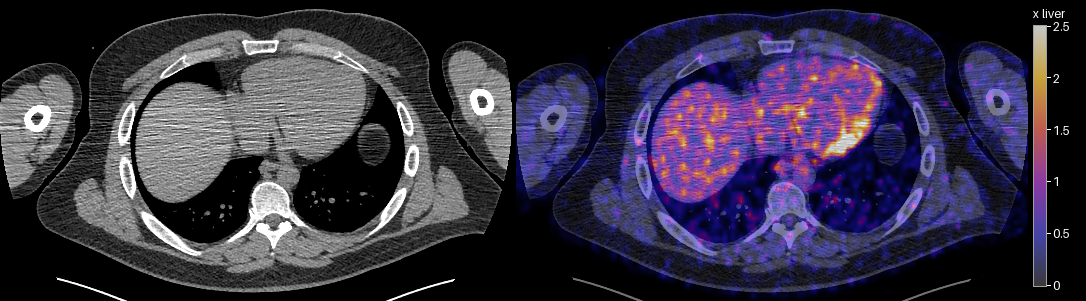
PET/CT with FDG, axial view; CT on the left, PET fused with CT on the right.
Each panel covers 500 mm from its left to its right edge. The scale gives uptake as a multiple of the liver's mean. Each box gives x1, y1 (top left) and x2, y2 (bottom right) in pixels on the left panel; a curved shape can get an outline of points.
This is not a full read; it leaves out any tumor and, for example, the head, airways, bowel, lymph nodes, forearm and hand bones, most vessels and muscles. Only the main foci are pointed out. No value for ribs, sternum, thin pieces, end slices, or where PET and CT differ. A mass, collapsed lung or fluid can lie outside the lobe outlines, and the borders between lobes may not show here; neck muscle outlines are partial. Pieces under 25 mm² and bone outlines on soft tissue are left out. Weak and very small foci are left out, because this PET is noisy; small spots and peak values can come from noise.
Lower chest and upper abdomen.
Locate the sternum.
At x1=243 y1=40 x2=278 y2=54.
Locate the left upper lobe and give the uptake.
At x1=348 y1=89 x2=403 y2=157; mean uptake 0.2 times the liver's.
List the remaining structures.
Right ventricle: x1=243 y1=57 x2=331 y2=115; mean uptake 0.9 times the liver's
Right ribs: x1=161 y1=62 x2=177 y2=76 and x1=118 y1=103 x2=134 y2=142 and x1=120 y1=157 x2=134 y2=195 and outline 143,211 174,234 184,247 197,251 196,255 184,252 155,235 144,222 141,216 and x1=228 y1=211 x2=257 y2=242
Myocardium: outline 337,66 356,71 364,80 364,109 353,130 336,147 320,155 301,155 281,132 281,110 304,83; mean uptake 1.6 times the liver's
Inferior vena cava: x1=241 y1=139 x2=268 y2=152
Right middle lobe: outline 199,62 214,62 221,78 220,94 197,83 176,83 153,97 140,114 144,101 159,82
Right lower lobe: outline 138,115 139,124 135,130 137,167 146,187 166,201 182,201 205,188 229,158 260,159 255,167 257,180 249,188 243,221 225,237 208,243 189,240 155,217 141,194 133,171 130,139; mean uptake 0.4 times the liver's
Left lower lobe: x1=293 y1=144 x2=403 y2=232; mean uptake 0.3 times the liver's
Aorta: x1=278 y1=165 x2=300 y2=187; mean uptake 0.8 times the liver's
Left ventricle: x1=289 y1=76 x2=357 y2=145; mean uptake 1.0 times the liver's
Left deep back muscles: x1=278 y1=231 x2=322 y2=258; mean uptake 0.3 times the liver's
Left ribs: x1=345 y1=57 x2=362 y2=69 and x1=397 y1=102 x2=413 y2=133 and x1=405 y1=145 x2=417 y2=175 and outline 401,188 405,188 405,195 400,206 387,222 371,233 383,219 383,213 388,203 and x1=290 y1=212 x2=305 y2=226
Right atrium: x1=229 y1=94 x2=273 y2=144; mean uptake 0.9 times the liver's
Left humerus: x1=470 y1=89 x2=493 y2=115; mean uptake 0.3 times the liver's
Right humerus: x1=24 y1=105 x2=51 y2=131; mean uptake 0.2 times the liver's
Right deep back muscles: x1=229 y1=234 x2=268 y2=261; mean uptake 0.4 times the liver's
Vertebrae (parts of two levels): x1=252 y1=182 x2=290 y2=218 and x1=280 y1=222 x2=290 y2=227 and x1=257 y1=223 x2=268 y2=227 and x1=257 y1=227 x2=290 y2=247; mean uptake 0.5 times the liver's
Liver: x1=138 y1=86 x2=228 y2=198; mean uptake on this slice 1.1 times the whole liver's mean